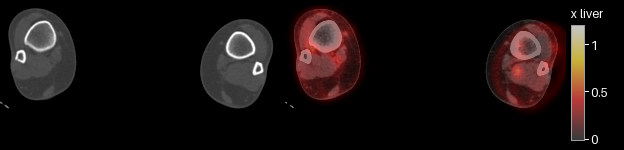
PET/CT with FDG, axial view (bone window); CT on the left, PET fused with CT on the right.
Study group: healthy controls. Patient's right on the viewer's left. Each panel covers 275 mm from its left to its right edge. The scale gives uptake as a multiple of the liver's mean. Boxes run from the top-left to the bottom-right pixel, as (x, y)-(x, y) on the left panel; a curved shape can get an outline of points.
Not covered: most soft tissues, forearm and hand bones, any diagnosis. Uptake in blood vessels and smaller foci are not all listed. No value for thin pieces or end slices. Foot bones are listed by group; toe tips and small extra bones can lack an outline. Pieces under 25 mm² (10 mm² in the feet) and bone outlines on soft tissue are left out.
The slice passes through the lower legs.
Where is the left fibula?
At (252, 61)-(263, 75).
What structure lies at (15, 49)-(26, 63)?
Right fibula.
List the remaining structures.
Right tibia: (24, 20)-(56, 53); mean uptake 0.1 times the liver's
Left tibia: (225, 31)-(255, 59); mean uptake 0.2 times the liver's